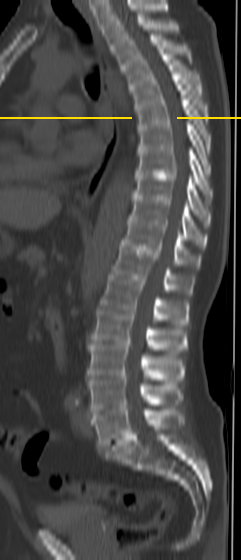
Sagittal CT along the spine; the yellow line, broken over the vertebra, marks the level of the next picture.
Level: T6.
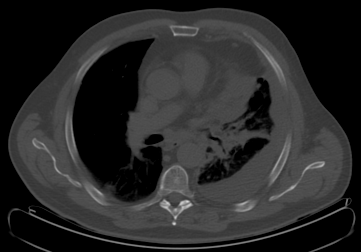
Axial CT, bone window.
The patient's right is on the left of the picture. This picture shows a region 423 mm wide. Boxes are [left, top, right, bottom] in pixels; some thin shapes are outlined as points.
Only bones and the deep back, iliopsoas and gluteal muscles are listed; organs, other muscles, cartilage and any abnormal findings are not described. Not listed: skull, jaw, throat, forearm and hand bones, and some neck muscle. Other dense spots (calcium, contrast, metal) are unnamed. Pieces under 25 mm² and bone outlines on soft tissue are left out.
| Structure | Location |
|---|---|
| T6 | [161, 165, 188, 195] and [160, 203, 191, 218] |
| part of T7 | [161, 200, 169, 206] and [179, 200, 189, 205] |
| left rib 4 | outline 255,42 269,53 280,68 285,81 284,85 280,82 272,65 |
| left rib 5 | outline 287,140 290,143 286,159 279,173 269,185 269,176 |
| left rib 6 | [233, 200, 255, 211] |
| right rib 4 | [75, 49, 103, 81] |
| right rib 5 | [65, 116, 76, 162] |
| right rib 6 | [88, 185, 108, 205] |
| right rib 7 | [134, 192, 161, 208] |
| sternum | [170, 25, 198, 36] |
| left scapula | outline 316,161 323,161 324,163 320,167 307,169 292,189 274,199 269,199 295,183 304,168 |
| right scapula | outline 33,139 43,143 54,157 56,167 81,186 72,183 59,173 55,169 53,160 48,152 36,147 33,144 |
| left paraspinal muscles | [180, 210, 214, 226] |
| right paraspinal muscles | [138, 209, 170, 224] |